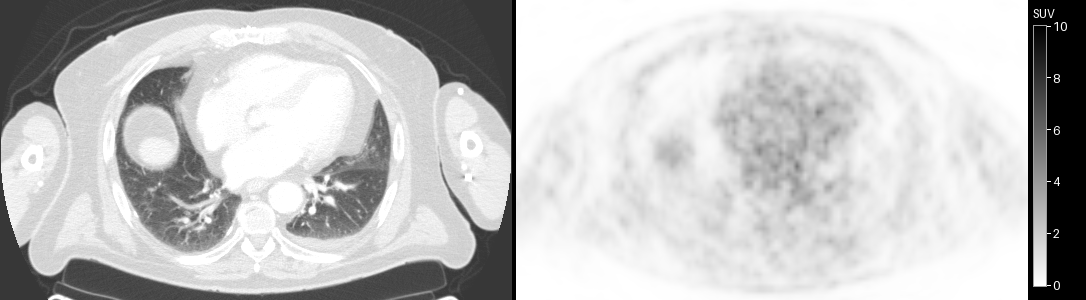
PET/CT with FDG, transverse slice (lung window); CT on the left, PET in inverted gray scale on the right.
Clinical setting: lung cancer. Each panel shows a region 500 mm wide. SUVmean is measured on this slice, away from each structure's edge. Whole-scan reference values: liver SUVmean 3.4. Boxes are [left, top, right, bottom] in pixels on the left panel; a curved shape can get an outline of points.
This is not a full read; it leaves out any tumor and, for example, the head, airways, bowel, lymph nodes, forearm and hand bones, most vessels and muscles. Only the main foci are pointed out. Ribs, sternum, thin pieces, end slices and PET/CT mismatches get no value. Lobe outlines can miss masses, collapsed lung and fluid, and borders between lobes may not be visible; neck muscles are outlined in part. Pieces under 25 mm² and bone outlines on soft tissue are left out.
Thoracic level.
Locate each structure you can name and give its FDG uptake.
Outlined structures:
- Liver: [143, 139, 159, 152]
- Left lower lobe: [286, 166, 388, 248]; SUVmean 1.0, well below the liver
- Right lower lobe: [115, 135, 240, 252]; SUVmean 0.9, well below the liver
- Right middle lobe: [117, 66, 194, 148]; SUVmean 0.3, well below the liver
- Left upper lobe: [328, 101, 390, 169]; SUVmean 0.6, well below the liver
- Myocardium: outline 318,64 347,70 353,79 356,100 339,143 328,154 309,158 303,152 319,146 331,134 345,108 348,97 345,78 336,72 321,72 285,108 264,106 298,73; SUVmean 1.9, below the liver
- Left atrium: [224, 126, 302, 180]; SUVmean 3.0, similar to the liver
- Right atrium: [195, 84, 248, 148]; SUVmean 2.2, below the liver
- Left ventricle: [263, 73, 347, 151]; SUVmean 2.5, below the liver
- Right ventricle: [228, 53, 319, 106]; SUVmean 2.0, below the liver
- Aorta: [269, 181, 302, 211]; SUVmean 3.0, similar to the liver
- Left deep back muscles: [263, 255, 308, 274]; SUVmean 1.1
- Right deep back muscles: [211, 255, 251, 274]; SUVmean 0.8
- Left humerus: [460, 131, 482, 157]; SUVmean 0.8
- Right humerus: [21, 145, 42, 171]; SUVmean 0.7
- Sternum: [236, 28, 261, 43]
- Vertebrae (parts of three levels): [240, 212, 245, 228] and [243, 240, 253, 248] and [264, 240, 274, 248] and [241, 247, 273, 262] and [254, 264, 259, 271]
- Right ribs: [121, 58, 157, 95] and [104, 124, 113, 163] and outline 115,186 119,187 125,198 126,205 130,210 130,222 133,228 124,218 115,200 and outline 236,230 241,236 240,239 217,259 202,263 181,262 186,256 188,258 205,255 217,249 230,240
- Left ribs: [348, 56, 380, 92] and [394, 126, 402, 160] and [377, 184, 396, 228] and outline 278,230 285,239 303,249 341,257 328,262 298,259 276,240